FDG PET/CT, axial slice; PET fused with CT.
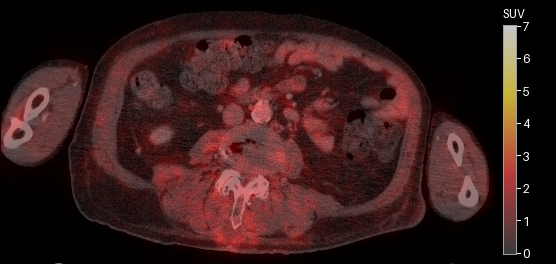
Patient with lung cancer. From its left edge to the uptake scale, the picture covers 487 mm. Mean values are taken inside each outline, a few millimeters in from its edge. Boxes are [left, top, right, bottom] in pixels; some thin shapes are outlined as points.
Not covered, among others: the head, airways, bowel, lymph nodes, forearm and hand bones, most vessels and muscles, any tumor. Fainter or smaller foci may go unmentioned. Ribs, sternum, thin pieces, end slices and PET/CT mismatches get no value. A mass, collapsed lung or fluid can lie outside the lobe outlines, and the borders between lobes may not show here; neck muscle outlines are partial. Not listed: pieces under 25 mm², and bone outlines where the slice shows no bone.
The slice passes through the abdomen.
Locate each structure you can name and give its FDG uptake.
Right kidney: [151, 126, 171, 142]. Aorta, [252, 102, 271, 121], SUVmean 1.8. Inferior vena cava, [223, 103, 243, 124], SUVmean 1.3. Left deep back muscles [246, 192, 310, 236]: SUVmean 1.3. Right deep back muscles [164, 180, 228, 232]: SUVmean 1.4. Left psoas, [286, 140, 300, 178], SUVmean 1.2. Right psoas [191, 131, 219, 161]: SUVmean 1.5. Vertebrae (parts of two levels), [215, 169, 236, 190] and [258, 176, 268, 197] and [222, 177, 260, 227], SUVmean 1.4.